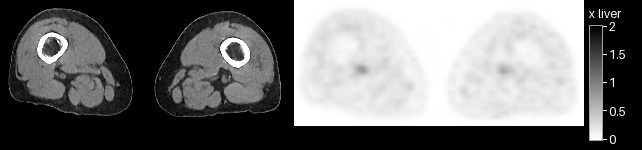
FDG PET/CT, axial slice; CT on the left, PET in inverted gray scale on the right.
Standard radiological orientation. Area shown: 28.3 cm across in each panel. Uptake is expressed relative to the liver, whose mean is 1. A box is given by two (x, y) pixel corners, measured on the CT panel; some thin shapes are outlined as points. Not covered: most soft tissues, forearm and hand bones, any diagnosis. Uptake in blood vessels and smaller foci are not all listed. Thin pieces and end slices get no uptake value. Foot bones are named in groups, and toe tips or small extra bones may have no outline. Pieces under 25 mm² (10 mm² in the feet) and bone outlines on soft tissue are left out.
The slice passes through the thighs.
On this slice:
Left femur: (220, 37)-(250, 67); mean uptake 0.1 times the liver's
Right femur: (37, 32)-(67, 64); mean uptake 0.1 times the liver's